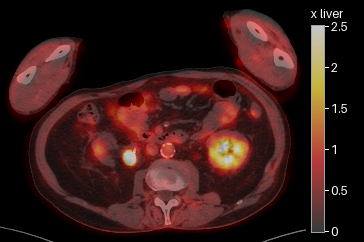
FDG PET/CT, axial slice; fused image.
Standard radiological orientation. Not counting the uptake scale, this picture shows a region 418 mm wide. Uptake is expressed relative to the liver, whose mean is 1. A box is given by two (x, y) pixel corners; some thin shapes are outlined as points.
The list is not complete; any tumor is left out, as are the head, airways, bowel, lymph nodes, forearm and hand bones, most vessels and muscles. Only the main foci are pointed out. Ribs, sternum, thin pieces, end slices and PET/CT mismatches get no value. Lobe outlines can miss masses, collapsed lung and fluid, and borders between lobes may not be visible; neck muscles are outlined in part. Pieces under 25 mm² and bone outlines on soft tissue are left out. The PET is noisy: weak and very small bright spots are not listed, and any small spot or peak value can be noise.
Abdomen.
Left kidney, (206, 130)-(248, 169), mean uptake 1.5 times the liver's. The right kidney is at (92, 132)-(115, 165). Aorta (160, 143)-(174, 157): mean uptake 1.0 times the liver's. The inferior vena cava is at (146, 143)-(157, 154). Left deep back muscles, (172, 203)-(218, 225), mean uptake 0.5 times the liver's. Right deep back muscles (112, 205)-(161, 226): mean uptake 0.4 times the liver's. Left psoas (188, 164)-(197, 194): mean uptake 0.4 times the liver's. Right psoas (134, 171)-(143, 193): mean uptake 0.3 times the liver's. The vertebra is at (146, 170)-(183, 190) and outline (156, 198) (160, 199) (165, 205) (172, 199) (175, 199) (177, 202) (177, 204) (173, 205) (169, 210) (169, 224) (165, 224) (165, 215) (162, 208) (155, 204), mean uptake 0.5 times the liver's.
Increased uptake in or close to the left kidney lies at (214, 141)-(230, 154), (219, 155)-(233, 164) and (234, 145)-(240, 152); brightest of these: peak above 2.5 times the liver's mean, the top of the scale.
There is also increased uptake at (124, 151)-(135, 164) (peak above 2.5 times the liver's mean, the top of the scale).